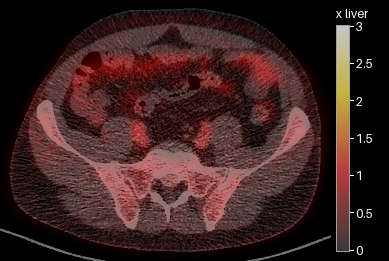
FDG PET/CT, axial slice; fused image.
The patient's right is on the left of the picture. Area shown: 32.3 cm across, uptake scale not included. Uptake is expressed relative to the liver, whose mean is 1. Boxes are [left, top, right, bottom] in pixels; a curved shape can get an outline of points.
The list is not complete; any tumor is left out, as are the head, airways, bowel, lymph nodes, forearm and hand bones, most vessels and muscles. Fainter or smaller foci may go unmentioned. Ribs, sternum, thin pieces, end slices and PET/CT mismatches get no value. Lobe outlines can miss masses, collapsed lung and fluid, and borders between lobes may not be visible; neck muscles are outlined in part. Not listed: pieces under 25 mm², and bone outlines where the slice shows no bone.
Pelvis.
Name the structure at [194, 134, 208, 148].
Left iliac vein.
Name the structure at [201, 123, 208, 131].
Left iliac artery.
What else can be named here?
Right iliopsoas: [58, 117, 134, 160]; mean uptake 0.3 times the liver's
Left gluteus maximus: [224, 208, 259, 227]; mean uptake 0.2 times the liver's
Right iliac vein: [135, 132, 150, 146]
Right deep back muscles: [140, 203, 163, 231]; mean uptake 0.2 times the liver's
Right gluteus medius: [31, 134, 110, 202]; mean uptake 0.3 times the liver's
Right gluteus maximus: [58, 192, 114, 228]; mean uptake 0.2 times the liver's
Left deep back muscles: [174, 204, 200, 233]; mean uptake 0.2 times the liver's
Left iliopsoas: [206, 114, 288, 165]; mean uptake 0.2 times the liver's
Sacrum: [115, 149, 227, 219]; mean uptake 0.6 times the liver's
Left gluteus medius: outline 308,137 310,153 293,182 253,207 232,207 232,198 244,181 290,154; mean uptake 0.2 times the liver's
Right ilium: outline 44,100 50,100 57,128 67,143 95,161 116,163 114,170 130,189 139,209 133,228 118,216 111,192 91,164 47,136 37,117 38,104; mean uptake 0.6 times the liver's
Right iliac artery: [134, 121, 145, 133]
Left ilium: outline 295,106 307,117 310,124 307,134 284,153 244,176 225,201 223,214 213,230 208,230 203,208 218,184 226,180 229,169 253,168 277,150 288,130 289,114; mean uptake 0.6 times the liver's